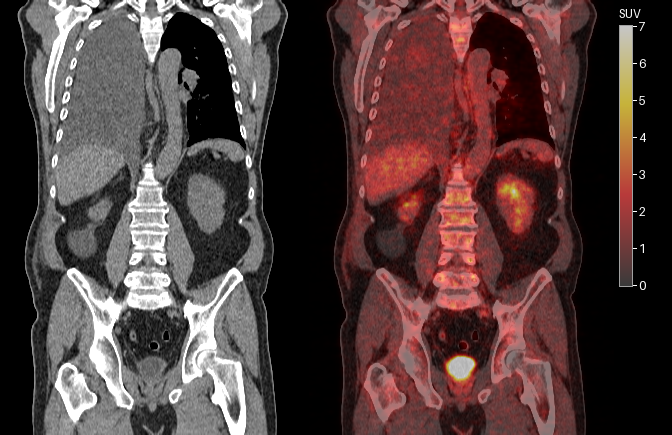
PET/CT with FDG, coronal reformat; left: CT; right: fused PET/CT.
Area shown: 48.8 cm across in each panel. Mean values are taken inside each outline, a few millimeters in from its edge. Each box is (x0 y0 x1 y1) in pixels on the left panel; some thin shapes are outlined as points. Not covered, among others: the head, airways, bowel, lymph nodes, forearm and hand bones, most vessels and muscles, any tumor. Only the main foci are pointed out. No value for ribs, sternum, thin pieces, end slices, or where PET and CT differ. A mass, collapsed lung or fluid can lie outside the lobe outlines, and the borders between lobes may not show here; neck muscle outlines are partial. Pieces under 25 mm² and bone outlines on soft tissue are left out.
The plane lies in the back part of the trunk.
Anatomy and uptake:
Right adrenal gland: (118 172 123 179)
Urinary bladder: (137 356 165 378); peak above SUV 7, the top of the scale
Left kidney: (187 174 224 233); SUVmean 2.9, above the liver
Right kidney: (88 199 111 220) and (80 227 93 245); SUVmean 2.4, similar to the liver
Liver: (56 144 123 205); SUVmean 2.3
Left upper lobe: (160 13 230 87); SUVmean 0.5, well below the liver
Spleen: (188 139 243 160); SUVmean 1.7, below the liver
Aorta: (156 49 182 177); SUVmean 1.6, below the liver
Portal and splenic vein: (214 154 219 156)
Pulmonary artery: (184 71 195 83)
Left gluteus medius: (224 283 254 353); SUVmean 0.9
Right gluteus medius: (47 277 80 370); SUVmean 0.9
Left gluteus minimus: (213 307 233 355); SUVmean 1.0
Right gluteus minimus: (70 307 93 361); SUVmean 1.2
Left psoas: (167 208 191 284); SUVmean 1.1
Left iliacus: (194 281 219 303); SUVmean 0.7
Right psoas: (106 208 128 280); SUVmean 1.1
Right iliacus: (92 281 102 295)
Left ilium and acetabulum: outline 231,268 236,268 242,278 222,300 213,317 212,335 215,341 215,348 212,351 206,351 200,356 198,363 202,367 201,376 195,376 184,383 182,380 182,360 188,337 190,336 188,306 190,304 196,304 197,306 208,304 215,297 221,281; SUVmean 1.4
Left inferior pubic (ischiopubic) ramus and ischium: (169 388 180 402); SUVmean 1.3
Right ilium, acetabulum and ischium: outline 68,268 75,268 80,272 87,281 95,298 102,302 107,298 111,300 114,321 109,333 119,358 120,378 123,389 132,399 130,408 117,406 115,396 110,393 105,379 96,370 96,364 91,359 90,349 95,335 93,315 81,292 77,290 73,281 66,275; SUVmean 1.3
Sacrum: (112 291 172 316); SUVmean 2.0
Left clavicle: (203 0 221 5)
Right clavicle: (81 0 98 6)
Left femur: (196 349 245 434); SUVmean 0.9
Right femur: (55 362 95 423); SUVmean 1.2
Left humerus: (235 0 261 16); SUVmean 0.6
Right humerus: (48 0 66 12); SUVmean 0.5
Left scapula: (213 2 250 42) and (252 82 255 96); SUVmean 1.3
Right scapula: outline 68,4 73,6 87,4 90,7 90,14 88,20 76,21 65,37 53,79 53,110 49,111 45,100 45,77 52,45 59,31 55,17 56,13 59,13; SUVmean 1.1
Vertebrae (parts of 12 levels): (138 0 145 3) and (156 0 163 3) and (129 0 144 12) and (157 0 173 10) and (140 17 162 33) and (142 34 160 48) and (145 47 158 61) and (145 163 151 166) and (139 169 158 183) and (129 187 165 205) and (129 208 167 226) and (131 231 166 250) and (129 253 141 263) and (152 253 165 263) and (124 272 169 288); SUVmean 2.8 away from the focus
Right ribs: (115 0 126 6) and (128 13 137 21) and (88 21 99 29) and (76 39 83 50) and (70 58 75 68) and (65 77 71 87) and (63 92 69 102) and (60 109 67 119) and (56 129 61 141) and (51 156 56 166) and (51 186 53 196)
Left ribs: (176 0 187 8) and (163 13 171 20) and (201 19 212 25) and (218 34 224 42) and (224 49 230 57) and (229 66 234 74) and (232 82 238 93) and (235 101 241 113) and (240 126 245 138) and (246 156 250 166) and (249 187 252 198)
On PET there is increased uptake at (192 184 209 198) and (207 210 210 213), in or next to the left kidney (brightest of these: peak SUV 6.9 in this picture). Increased uptake in or close to the right kidney lies at (95 202 98 205); peak SUV 4.4 in this picture.
Focal uptake in the spine, at (154 197 158 200): peak SUV 4.5 in this picture.